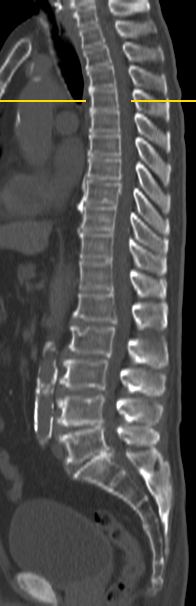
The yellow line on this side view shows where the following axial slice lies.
The slice is at T5.
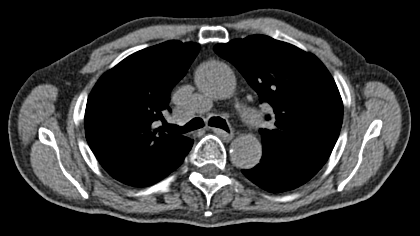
CT, axial slice, soft-tissue window.
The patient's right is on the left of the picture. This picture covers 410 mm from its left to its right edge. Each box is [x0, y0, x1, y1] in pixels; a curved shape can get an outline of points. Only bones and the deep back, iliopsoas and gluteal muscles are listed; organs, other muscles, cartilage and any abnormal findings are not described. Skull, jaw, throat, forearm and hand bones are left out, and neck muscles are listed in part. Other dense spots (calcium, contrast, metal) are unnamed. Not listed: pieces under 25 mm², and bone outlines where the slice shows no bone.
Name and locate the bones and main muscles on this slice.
| Structure | Location |
|---|---|
| T5 vertebra | [192, 136, 225, 169] and outline 193,173 204,179 226,176 242,185 242,190 235,190 234,181 223,184 212,193 207,203 204,191 189,180 |
| left 3rd rib | [273, 31, 306, 50] |
| left 4th rib | [335, 73, 349, 106] |
| left 5th rib | [324, 133, 345, 175] |
| right 3rd rib | [109, 45, 145, 67] |
| right 4th rib | [73, 96, 86, 124] |
| right 5th rib | [80, 142, 100, 175] |
| right 6th rib | [141, 176, 174, 194] |
| sternum | [199, 26, 227, 42] |
| left scapula | outline 375,120 381,122 379,133 365,143 358,167 339,189 340,183 356,166 364,136 |
| right scapula | outline 40,128 45,128 52,133 63,168 86,193 86,197 62,171 54,148 40,140 |
| left deep back muscles | [213, 188, 248, 209] |
| right deep back muscles | [166, 185, 202, 209] |